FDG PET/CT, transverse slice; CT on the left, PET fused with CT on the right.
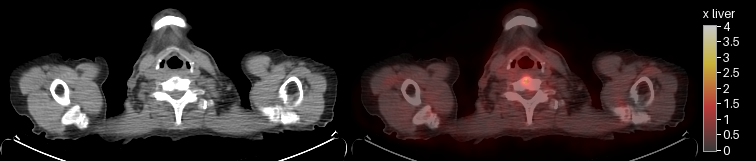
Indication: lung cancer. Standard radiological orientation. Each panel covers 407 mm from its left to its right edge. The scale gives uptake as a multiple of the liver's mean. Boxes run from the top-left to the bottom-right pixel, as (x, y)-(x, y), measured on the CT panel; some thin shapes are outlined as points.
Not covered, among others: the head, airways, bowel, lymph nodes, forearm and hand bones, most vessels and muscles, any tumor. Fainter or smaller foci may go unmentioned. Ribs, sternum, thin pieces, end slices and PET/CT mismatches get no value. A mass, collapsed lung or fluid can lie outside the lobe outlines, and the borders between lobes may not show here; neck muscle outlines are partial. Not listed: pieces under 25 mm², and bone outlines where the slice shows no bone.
Level of the lower cervical spine.
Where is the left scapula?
At (276, 103)-(297, 122).
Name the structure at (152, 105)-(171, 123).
Right deep back muscles (part), mean uptake 0.4 times the liver's.
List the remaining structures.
Left clavicle: (263, 108)-(279, 120)
Left deep back muscles (part): (184, 107)-(202, 125); mean uptake 0.5 times the liver's
Left humerus: (279, 76)-(302, 108); mean uptake 0.3 times the liver's
Vertebrae (parts of three levels): (156, 77)-(189, 89) and outline (195, 89) (200, 89) (203, 93) (197, 94) (194, 101) (189, 101) (183, 106) (179, 123) (176, 123) (175, 108) (172, 103) (163, 97) (152, 95) (160, 92) (177, 101) (188, 90) and (156, 97)-(165, 100) and (199, 99)-(206, 108)
Right scapula: (63, 107)-(80, 124)
Right clavicle: (80, 116)-(86, 126)
Right humerus: (50, 78)-(68, 104); mean uptake 0.3 times the liver's